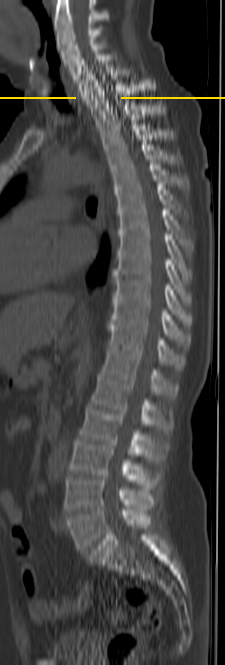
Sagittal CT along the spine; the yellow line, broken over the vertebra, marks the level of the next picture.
The line runs through the body of C7.
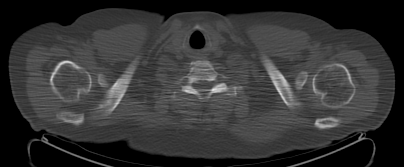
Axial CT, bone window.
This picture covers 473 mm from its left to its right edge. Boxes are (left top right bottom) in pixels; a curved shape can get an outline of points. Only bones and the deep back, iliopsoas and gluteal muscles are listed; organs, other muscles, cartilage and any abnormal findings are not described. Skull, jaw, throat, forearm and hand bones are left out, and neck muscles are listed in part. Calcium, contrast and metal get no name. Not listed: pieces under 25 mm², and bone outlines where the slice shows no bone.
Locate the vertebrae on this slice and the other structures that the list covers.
Anatomy:
- Part of C6: (192 61 209 65)
- C7 vertebra: (175 64 229 100)
- Part of T1: (214 83 236 95)
- Left 1st rib: (236 85 242 90)
- Left clavicle: outline 266,60 302,99 302,106 291,109 285,103 268,71
- Right clavicle: outline 131,66 133,68 129,80 115,107 105,115 94,113 96,104 105,92
- Left humerus: (312 63 355 107)
- Right humerus: (50 60 91 102)
- Left scapula: (315 115 340 127) and (296 73 306 91)
- Right scapula: (57 109 83 123) and (99 75 106 86)
- Left deep back muscles (part): (211 95 231 120)
- Right deep back muscles (part): (174 95 196 120)